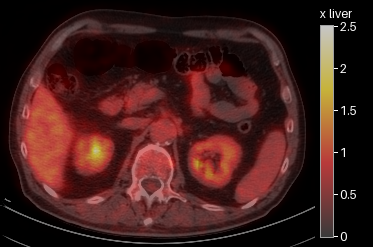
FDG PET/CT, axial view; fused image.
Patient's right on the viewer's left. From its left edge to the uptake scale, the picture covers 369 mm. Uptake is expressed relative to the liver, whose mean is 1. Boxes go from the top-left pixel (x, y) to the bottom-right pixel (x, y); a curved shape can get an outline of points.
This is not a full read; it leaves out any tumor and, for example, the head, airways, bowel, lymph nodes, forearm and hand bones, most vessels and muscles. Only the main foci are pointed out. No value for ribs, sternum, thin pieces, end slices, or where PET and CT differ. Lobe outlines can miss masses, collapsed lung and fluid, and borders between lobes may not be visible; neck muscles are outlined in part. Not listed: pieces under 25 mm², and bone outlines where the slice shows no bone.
The slice passes through the abdomen.
[{"structure": "left kidney", "location": "(188, 135) to (241, 187)", "uptake": "mean uptake 1.0 times the liver's"}, {"structure": "right kidney", "location": "(74, 134) to (114, 175)", "uptake": "mean uptake 1.3 times the liver's"}, {"structure": "liver", "location": "(25, 85) to (71, 188)", "uptake": "mean uptake on this slice 1.0 times the whole liver's mean"}, {"structure": "pancreas", "location": "(125, 80) to (156, 113)", "uptake": "mean uptake 0.6 times the liver's"}, {"structure": "spleen", "location": "(234, 132) to (284, 202)", "uptake": "mean uptake 0.6 times the liver's"}, {"structure": "aorta", "location": "(150, 119) to (176, 142)", "uptake": "mean uptake 0.8 times the liver's"}, {"structure": "inferior vena cava", "location": "(121, 117) to (144, 128)"}, {"structure": "portal and splenic vein", "location": "(146, 88) to (163, 102)"}, {"structure": "left deep back muscles", "location": "(155, 202) to (214, 225)", "uptake": "mean uptake 0.3 times the liver's"}, {"structure": "right deep back muscles", "location": "(78, 197) to (142, 224)", "uptake": "mean uptake 0.4 times the liver's"}, {"structure": "vertebra", "location": "(127, 145) to (185, 205)", "uptake": "mean uptake 0.7 times the liver's"}, {"structure": "right ribs", "location": "(30, 82) to (37, 87) and (22, 106) to (28, 118) and (21, 143) to (26, 157) and (44, 186) to (56, 196) and (87, 197) to (103, 202)"}, {"structure": "left ribs", "location": "(285, 94) to (291, 102) and (287, 121) to (292, 132) and (281, 159) to (288, 172) and (242, 199) to (256, 208) and (201, 204) to (222, 210)"}]
Increased uptake in or close to the right kidney lies at (94, 148) to (97, 152); peak uptake 2.2 times the liver's mean.